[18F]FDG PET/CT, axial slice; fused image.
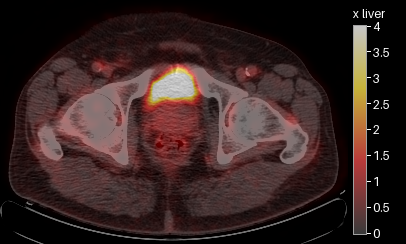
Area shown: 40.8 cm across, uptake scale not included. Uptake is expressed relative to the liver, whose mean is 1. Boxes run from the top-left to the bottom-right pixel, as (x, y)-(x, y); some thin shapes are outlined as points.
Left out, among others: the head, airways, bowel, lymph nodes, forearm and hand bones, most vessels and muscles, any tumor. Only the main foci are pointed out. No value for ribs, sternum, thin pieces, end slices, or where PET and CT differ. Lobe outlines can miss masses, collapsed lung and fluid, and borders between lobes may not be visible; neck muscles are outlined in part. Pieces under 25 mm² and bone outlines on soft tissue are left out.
Pelvic level.
Urinary bladder (146, 67)-(195, 106): peak above 4 times the liver's mean, the top of the scale. Left femoral artery at (245, 65)-(256, 76). Right femoral artery: (92, 63)-(101, 71). Left femoral vein: (235, 68)-(245, 81). Right femoral vein at (102, 66)-(111, 76). The left gluteus maximus is at (188, 164)-(291, 215), mean uptake 0.2 times the liver's. Right gluteus maximus, (44, 159)-(152, 215), mean uptake 0.3 times the liver's. Right gluteus medius, (26, 101)-(41, 136), mean uptake 0.3 times the liver's. The left iliopsoas is at (257, 74)-(282, 99), mean uptake 0.2 times the liver's. The right iliopsoas is at (63, 67)-(92, 86), mean uptake 0.3 times the liver's. Left hip bone around the acetabulum outline (200, 69) (215, 80) (239, 88) (247, 94) (244, 100) (231, 103) (223, 121) (238, 134) (254, 140) (255, 145) (223, 164) (217, 160) (218, 103) (213, 97) (202, 93): mean uptake 0.3 times the liver's. The right hip bone around the acetabulum is at outline (145, 72) (145, 91) (133, 98) (129, 104) (125, 129) (127, 163) (122, 164) (109, 154) (85, 143) (89, 138) (99, 138) (111, 133) (121, 116) (116, 104) (97, 95) (95, 91) (108, 84) (129, 81), mean uptake 0.4 times the liver's. Left femur (228, 96)-(307, 163): mean uptake 0.2 times the liver's. The right femur is at (59, 92)-(116, 141) and (39, 127)-(61, 159), mean uptake 0.3 times the liver's.